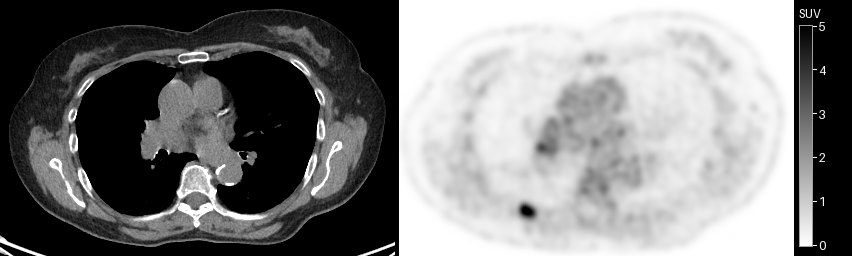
18F-FDG PET/CT, axial view; CT on the left, PET in inverted gray scale on the right.
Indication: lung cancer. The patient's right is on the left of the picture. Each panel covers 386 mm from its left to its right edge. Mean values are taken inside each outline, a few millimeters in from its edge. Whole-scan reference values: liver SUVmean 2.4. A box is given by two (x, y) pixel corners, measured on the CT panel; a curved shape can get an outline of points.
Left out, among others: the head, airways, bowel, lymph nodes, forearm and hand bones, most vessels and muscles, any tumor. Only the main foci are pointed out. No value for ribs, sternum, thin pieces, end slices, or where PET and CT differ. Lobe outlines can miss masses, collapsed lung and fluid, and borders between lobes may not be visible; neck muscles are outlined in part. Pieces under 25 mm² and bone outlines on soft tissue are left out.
Thoracic level.
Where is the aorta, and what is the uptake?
At (160, 80)-(195, 118) and (216, 162)-(242, 185); SUVmean 1.9, below the liver.
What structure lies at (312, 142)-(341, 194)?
Left scapula.
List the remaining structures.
Right upper lobe: (76, 62)-(175, 153); SUVmean 0.4, well below the liver
Left atrium: (197, 134)-(215, 149)
Right lower lobe: (80, 149)-(196, 215); SUVmean 0.7, well below the liver
Left ribs: (293, 61)-(309, 76) and (316, 91)-(324, 105) and (316, 121)-(324, 141) and (302, 156)-(315, 188) and (211, 191)-(255, 219)
Left lower lobe: (217, 139)-(313, 213); SUVmean 0.6, well below the liver
Right ribs: (77, 80)-(91, 96) and (68, 110)-(76, 122) and (70, 136)-(76, 153) and (79, 170)-(92, 197) and (157, 192)-(180, 217)
Right middle lobe: (97, 119)-(144, 150); SUVmean 0.5, well below the liver
Left upper lobe: (205, 52)-(318, 150); SUVmean 0.5, well below the liver
Vertebrae (parts of two levels): (179, 166)-(211, 196) and (178, 205)-(212, 219) and (193, 221)-(198, 226); SUVmean 2.2
Left deep back muscles: (202, 214)-(237, 231); SUVmean 1.3
Right deep back muscles: (159, 213)-(190, 229); SUVmean 1.3
Pulmonary artery: (193, 79)-(222, 112) and (148, 134)-(180, 150); SUVmean 1.8, below the liver
Sternum: (177, 52)-(209, 62)
Right scapula: (50, 158)-(84, 206)
Focal uptake in the right lung field, in or next to the right lower lobe, at (121, 205)-(135, 216): peak above SUV 5, the top of the scale.